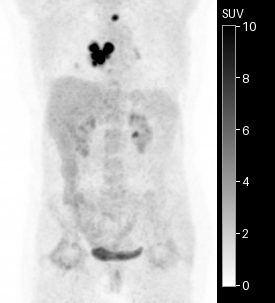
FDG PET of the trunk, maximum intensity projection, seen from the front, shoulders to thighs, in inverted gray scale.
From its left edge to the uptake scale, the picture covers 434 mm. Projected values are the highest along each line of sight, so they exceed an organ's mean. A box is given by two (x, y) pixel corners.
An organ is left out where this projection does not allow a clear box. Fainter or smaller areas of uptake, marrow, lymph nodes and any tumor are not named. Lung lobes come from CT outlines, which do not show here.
The liver is at (45, 76)-(126, 144), projected value about SUV 2.5. Spleen, (129, 87)-(179, 128), projected value about SUV 1.8. Left kidney, (124, 107)-(155, 156), peak SUV 6.8 in this picture. The right kidney is at (65, 113)-(98, 164), peak SUV 4.6 in this picture. Urinary bladder, (87, 238)-(142, 263), peak SUV 7.5 in this picture.
An area of increased uptake lies in the chest, right of the midline, covering (87, 40)-(115, 68); peak above SUV 10, the top of the scale. A focus of increased uptake lies in the lower neck or upper chest, near the midline, at (110, 13)-(119, 22); peak above SUV 10, the top of the scale.